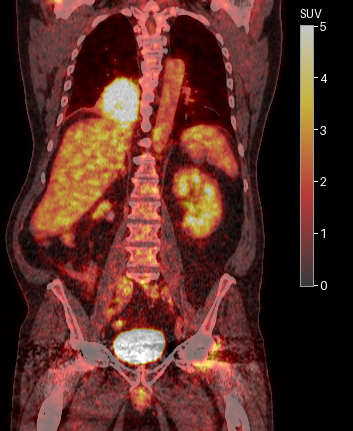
PET/CT with FDG, coronal view; PET fused with CT.
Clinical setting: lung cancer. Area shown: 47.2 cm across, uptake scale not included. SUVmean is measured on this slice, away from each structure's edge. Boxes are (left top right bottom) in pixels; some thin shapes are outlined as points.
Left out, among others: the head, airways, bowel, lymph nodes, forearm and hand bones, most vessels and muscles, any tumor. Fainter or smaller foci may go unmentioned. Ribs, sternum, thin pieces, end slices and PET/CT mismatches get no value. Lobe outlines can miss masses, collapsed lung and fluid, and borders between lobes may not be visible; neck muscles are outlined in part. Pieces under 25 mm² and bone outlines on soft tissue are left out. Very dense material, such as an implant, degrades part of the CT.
The plane lies in the back part of the trunk.
| Structure | Location | Uptake |
|---|---|---|
| right adrenal | (119 165 125 177) | - |
| bladder | (113 334 157 355) and (145 349 160 359) | peak above the display maximum of SUV 5 |
| left kidney | (172 169 221 237) | mean SUV 3.2 |
| liver | (29 118 125 235) | - |
| lower lobe of the left lung | (173 73 233 138) | - |
| lower lobe of the right lung | (70 71 120 110) and (126 69 136 80) | - |
| middle lobe of the right lung | (66 109 70 113) | - |
| upper lobe of the left lung | (170 15 224 89) | mean SUV 0.5 |
| upper lobe of the right lung | (74 15 136 85) | mean SUV 0.6 |
| spleen | (180 126 237 175) | - |
| aorta | (152 60 184 153) | mean SUV 2.2 |
| left iliac artery | (161 289 170 301) | - |
| left external iliac artery | (177 317 182 325) | - |
| right iliac artery | outline 129,283 132,285 132,288 130,289 130,297 128,298 127,303 118,312 111,312 110,309 121,301 124,289 | - |
| left iliac vein | (143 283 157 297) | mean SUV 2.2 |
| left external iliac or femoral vein | (174 324 181 338) | - |
| right iliac vein | (115 275 128 299) and (103 309 111 325) | mean SUV 2.7 |
| left paraspinal muscles | (157 0 171 6) | - |
| right paraspinal muscles | (133 0 146 6) | - |
| left gluteus medius | (225 287 246 336) | mean SUV 0.7 |
| right gluteus medius | (33 302 53 344) | mean SUV 0.7 |
| left gluteus minimus | (216 304 227 338) | mean SUV 0.8 |
| right gluteus minimus | (54 298 66 342) | mean SUV 0.8 |
| left iliopsoas muscle | outline 162,204 165,206 177,252 179,253 186,299 194,311 203,303 211,285 216,281 217,283 214,303 208,309 196,331 185,331 180,309 168,291 162,276 162,262 159,256 162,246 | mean SUV 1.0 |
| right iliopsoas muscle | outline 120,223 123,223 124,227 123,243 125,251 120,278 106,307 105,318 100,324 96,340 86,340 68,303 66,292 67,290 79,302 88,315 93,312 98,283 101,280 115,232 | mean SUV 1.0 |
| left pelvic bone | outline 224,274 233,277 235,282 229,285 217,305 212,331 210,332 214,341 213,348 199,346 196,349 196,363 189,368 186,366 181,368 176,364 167,364 163,372 158,375 158,378 150,384 150,393 142,383 143,369 152,369 161,364 181,341 197,333 209,309 215,303 219,281 | mean SUV 0.9 |
| right pelvic bone | outline 54,279 58,279 61,283 63,293 83,340 88,343 89,341 100,343 109,350 120,364 129,369 138,369 138,383 130,391 131,384 113,366 94,366 85,370 75,366 76,350 70,344 70,328 68,327 64,305 53,290 47,288 47,285 | mean SUV 0.8 |
| left femur | (225 392 249 430) and (192 349 207 364) | mean SUV 0.6 |
| right femur | (37 384 62 430) and (84 349 94 368) | mean SUV 0.6 |
| left humerus | (230 0 253 12) | mean SUV 0.7 |
| right humerus | (54 0 67 3) | - |
| left scapula | (211 0 249 31) | mean SUV 1.1 |
| right scapula | (54 0 93 20) | mean SUV 1.1 |
| vertebrae (parts of 17 levels) | (143 0 158 10) and (129 7 147 21) and (154 7 173 21) and (139 22 163 38) and (142 41 163 53) and (141 54 161 66) and (140 67 161 81) and (141 82 156 96) and (140 97 151 110) and (141 111 150 125) and (142 127 149 130) and (143 139 149 140) and (142 142 149 145) and (133 154 153 158) and (134 159 157 177) and (131 178 158 196) and (128 202 158 218) and (126 223 158 241) and (126 247 158 265) and (127 272 158 282) | mean SUV 2.1 |
| right ribs | (122 7 130 16) and (92 15 105 25) and (134 26 139 31) and (77 36 83 44) and (137 36 139 46) and (71 49 77 59) and (68 66 72 74) and (64 81 69 89) and (61 96 67 106) and (56 114 62 125) and (47 141 52 149) and (42 172 44 183) | - |
| left ribs | outline 175,7 183,9 188,13 193,13 194,15 200,15 208,22 208,25 206,25 203,21 197,20 193,16 190,16 189,14 175,14 174,16 173,11 and (164 24 168 31) and (216 34 222 44) and (164 37 166 44) and (222 49 227 57) and (225 64 230 74) and (227 79 232 89) and (228 96 233 106) and (231 116 235 128) and (239 144 242 155) and (243 180 246 190) | - |
On PET there is increased uptake at (113 330 163 363), in or next to the bladder (peak above the display maximum of SUV 5). Increased uptake in or close to the left kidney lies at (188 217 194 224), (197 217 203 224) and (205 187 211 198); brightest of these: peak above the display maximum of SUV 5.
Increased uptake in the chest, right of the midline, next to the lower lobe of the right lung covers (103 79 138 126) (peak above the display maximum of SUV 5).
There is also increased uptake at (101 204 105 207) (SUV up to 4.4 here).